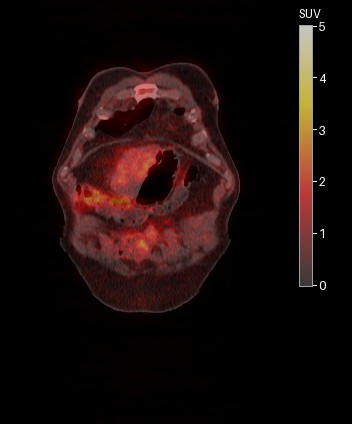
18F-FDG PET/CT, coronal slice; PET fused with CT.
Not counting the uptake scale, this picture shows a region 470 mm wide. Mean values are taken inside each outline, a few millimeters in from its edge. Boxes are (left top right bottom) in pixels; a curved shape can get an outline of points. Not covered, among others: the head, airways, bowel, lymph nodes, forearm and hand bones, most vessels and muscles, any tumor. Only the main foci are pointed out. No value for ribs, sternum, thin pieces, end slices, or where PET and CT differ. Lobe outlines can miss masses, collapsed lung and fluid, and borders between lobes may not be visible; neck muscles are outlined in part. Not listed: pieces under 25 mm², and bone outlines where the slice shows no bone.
The plane lies in the front part of the trunk.
The liver is at (110 144 159 198), SUVmean 1.6. Right middle lobe: (117 101 151 121) and (99 122 123 136). The stomach is at (135 146 179 205), SUVmean 0.3. Sternum at (134 84 156 102).